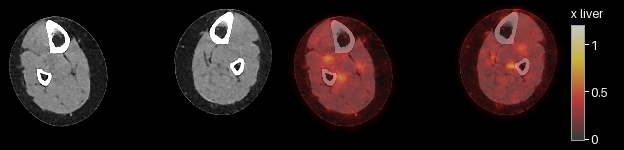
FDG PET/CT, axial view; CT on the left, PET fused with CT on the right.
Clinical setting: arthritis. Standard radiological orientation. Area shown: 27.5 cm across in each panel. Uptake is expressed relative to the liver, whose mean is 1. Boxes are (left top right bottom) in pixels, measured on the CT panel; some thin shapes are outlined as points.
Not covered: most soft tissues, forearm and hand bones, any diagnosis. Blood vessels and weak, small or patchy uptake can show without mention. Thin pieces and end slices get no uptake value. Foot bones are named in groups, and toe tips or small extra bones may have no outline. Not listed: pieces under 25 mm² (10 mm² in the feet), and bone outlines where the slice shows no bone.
The slice passes through the lower legs.
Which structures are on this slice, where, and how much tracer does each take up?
Left fibula: (230 58 244 75). The right fibula is at (36 69 51 85). Left tibia (210 12 233 45): about 0.1 x liver. The right tibia is at (46 20 69 54), about 0.1 x liver.